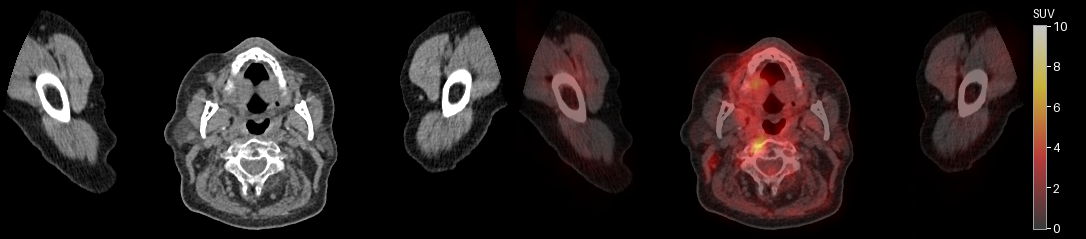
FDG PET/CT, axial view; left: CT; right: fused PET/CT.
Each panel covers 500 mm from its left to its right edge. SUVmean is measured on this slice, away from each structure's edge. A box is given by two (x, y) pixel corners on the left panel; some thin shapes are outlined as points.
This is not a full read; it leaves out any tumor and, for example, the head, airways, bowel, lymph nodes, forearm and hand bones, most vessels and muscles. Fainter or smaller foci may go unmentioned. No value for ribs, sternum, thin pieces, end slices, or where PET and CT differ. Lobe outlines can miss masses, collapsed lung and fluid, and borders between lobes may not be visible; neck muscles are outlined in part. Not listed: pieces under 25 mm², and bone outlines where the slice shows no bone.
Level of the upper cervical spine.
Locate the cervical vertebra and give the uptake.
At (223, 139)-(282, 193); SUVmean 1.9.
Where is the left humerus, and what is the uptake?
At (442, 69)-(470, 117); SUVmean 0.7.
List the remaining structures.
Right humerus: (36, 72)-(70, 122); SUVmean 1.1
Increased uptake at the level of the upper neck, right of the midline, next to the spine covers (214, 48)-(277, 156) (peak SUV 6.4 in this picture). There is a focus of increased uptake at the level of the upper neck, far right of the midline (peak SUV 3.1 in this picture), at (193, 157)-(198, 166). There is a focus of increased uptake at the level of the upper neck, right of the midline, next to the spine (peak SUV 3.1 in this picture), at (222, 157)-(228, 164). At the edge of a vertebra, degenerative change or muscle can take up FDG; infection, inflammation or a tumor can look the same.